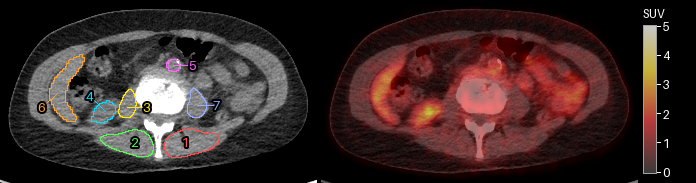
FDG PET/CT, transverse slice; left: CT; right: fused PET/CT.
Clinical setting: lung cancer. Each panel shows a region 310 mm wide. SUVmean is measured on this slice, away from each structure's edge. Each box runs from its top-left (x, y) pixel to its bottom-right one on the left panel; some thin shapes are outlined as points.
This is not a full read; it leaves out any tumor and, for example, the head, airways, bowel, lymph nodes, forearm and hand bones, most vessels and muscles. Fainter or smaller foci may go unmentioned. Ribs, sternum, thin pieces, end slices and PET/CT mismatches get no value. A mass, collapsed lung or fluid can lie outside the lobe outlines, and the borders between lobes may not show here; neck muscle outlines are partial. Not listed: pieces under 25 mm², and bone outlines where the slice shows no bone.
Abdominal level.
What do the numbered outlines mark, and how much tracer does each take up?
1: left paraspinal muscles, mean SUV 0.8
2: right paraspinal muscles, mean SUV 0.8
3: right psoas muscle, mean SUV 0.9
4: right kidney, mean SUV 2.8
5: aorta
6: liver, mean SUV 2.2
7: left psoas muscle, mean SUV 0.8
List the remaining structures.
Vertebra: (136, 81) to (183, 113) and outline (145, 121) (153, 123) (159, 128) (165, 124) (172, 124) (172, 128) (165, 131) (160, 137) (160, 157) (155, 156) (157, 148) (155, 136) (151, 130) (146, 128); mean SUV 1.5